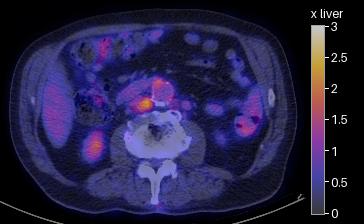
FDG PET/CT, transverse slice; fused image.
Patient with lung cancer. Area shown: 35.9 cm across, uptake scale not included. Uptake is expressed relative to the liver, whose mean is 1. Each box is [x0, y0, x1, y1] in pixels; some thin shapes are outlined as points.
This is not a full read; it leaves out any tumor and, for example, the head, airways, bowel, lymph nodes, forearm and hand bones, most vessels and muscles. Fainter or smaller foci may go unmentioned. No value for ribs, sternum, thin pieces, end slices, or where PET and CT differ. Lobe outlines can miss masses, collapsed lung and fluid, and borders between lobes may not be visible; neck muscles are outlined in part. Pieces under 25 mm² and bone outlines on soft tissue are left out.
The slice passes through the abdomen.
Left kidney: [216, 131, 225, 144]. The right kidney is at [81, 131, 103, 162], mean uptake 1.4 times the liver's. The liver is at [42, 60, 74, 148], here 0.8 times the whole liver's mean. Aorta, [150, 80, 174, 105], mean uptake 0.9 times the liver's. The inferior vena cava is at [130, 97, 148, 108]. Left deep back muscles [162, 172, 218, 204]: mean uptake 0.3 times the liver's. The right deep back muscles are at [91, 175, 149, 203], mean uptake 0.4 times the liver's. Left psoas, [184, 122, 204, 162], mean uptake 0.3 times the liver's. Right psoas, [110, 128, 127, 165], mean uptake 0.3 times the liver's. Vertebrae (parts of two levels): [126, 118, 182, 157] and [164, 161, 176, 176] and [142, 166, 168, 203] and [137, 166, 141, 174].
Focal uptake in the inferior vena cava, at [143, 100, 148, 105]: peak uptake 2.3 times the liver's mean.